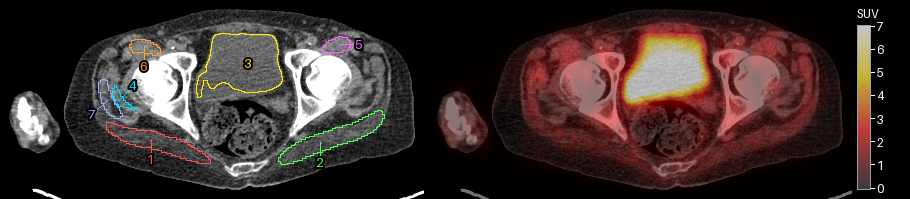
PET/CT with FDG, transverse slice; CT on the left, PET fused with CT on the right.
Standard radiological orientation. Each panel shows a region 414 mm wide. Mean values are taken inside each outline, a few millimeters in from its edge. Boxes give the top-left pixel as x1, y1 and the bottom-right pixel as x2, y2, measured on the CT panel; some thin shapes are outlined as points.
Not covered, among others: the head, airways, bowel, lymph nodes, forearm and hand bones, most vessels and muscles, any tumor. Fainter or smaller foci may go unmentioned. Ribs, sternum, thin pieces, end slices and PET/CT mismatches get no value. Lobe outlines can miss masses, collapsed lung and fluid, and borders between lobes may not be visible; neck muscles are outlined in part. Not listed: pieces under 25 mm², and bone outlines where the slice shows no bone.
Pelvic level.
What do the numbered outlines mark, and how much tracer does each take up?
1: right gluteus maximus, SUVmean 1.0
2: left gluteus maximus, SUVmean 1.1
3: urinary bladder, peak above SUV 7, the top of the scale
4: right gluteus minimus
5: left iliopsoas, SUVmean 1.8
6: right iliopsoas, SUVmean 1.7
7: right gluteus medius, SUVmean 1.2
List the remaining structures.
Left external iliac or femoral artery: x1=306 y1=36 x2=317 y2=44
Right external iliac or femoral artery: x1=166 y1=40 x2=174 y2=49
Left external iliac or femoral vein: x1=297 y1=40 x2=305 y2=47
Right external iliac or femoral vein: x1=175 y1=44 x2=185 y2=50
Left gluteus medius: x1=360 y1=102 x2=371 y2=113
Left gluteus minimus: x1=360 y1=79 x2=364 y2=89
Left hip bone around the acetabulum: outline 295,50 317,53 313,63 311,61 300,70 300,83 304,89 308,93 310,88 314,93 334,97 333,106 314,116 296,132 292,125 298,113 297,88 291,68 285,61 285,54; SUVmean 1.6
Right hip bone around the acetabulum: x1=151 y1=53 x2=196 y2=135; SUVmean 1.6
Coccyx or lowest sacrum: x1=228 y1=161 x2=265 y2=175
Left femur: x1=306 y1=55 x2=351 y2=100; SUVmean 0.9
Right femur: x1=131 y1=59 x2=176 y2=106; SUVmean 1.1